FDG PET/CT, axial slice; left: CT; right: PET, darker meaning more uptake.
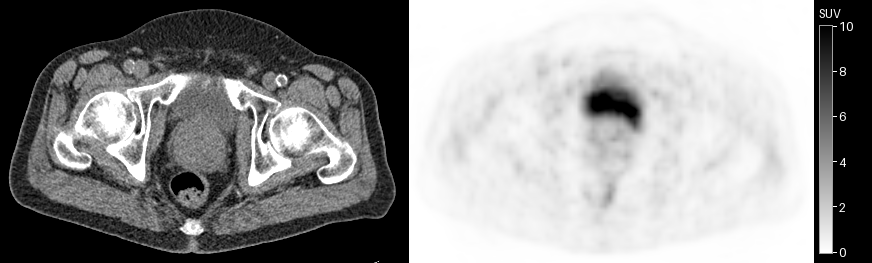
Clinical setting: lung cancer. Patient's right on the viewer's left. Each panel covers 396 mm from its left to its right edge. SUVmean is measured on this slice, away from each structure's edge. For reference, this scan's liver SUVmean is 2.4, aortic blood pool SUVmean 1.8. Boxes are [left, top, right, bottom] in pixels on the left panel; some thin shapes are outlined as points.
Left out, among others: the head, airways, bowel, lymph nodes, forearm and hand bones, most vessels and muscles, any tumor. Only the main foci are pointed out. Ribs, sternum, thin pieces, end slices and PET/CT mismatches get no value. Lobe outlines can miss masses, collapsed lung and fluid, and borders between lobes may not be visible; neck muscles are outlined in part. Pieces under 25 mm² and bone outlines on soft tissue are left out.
The slice passes through the pelvis.
Urinary bladder [172, 74, 235, 132]: peak above SUV 10, the top of the scale. Left femoral artery: [277, 75, 288, 86]. Right external iliac or femoral artery at [124, 59, 134, 72]. Left femoral vein: [263, 73, 276, 89]. The right external iliac or femoral vein is at [133, 61, 148, 77]. The left gluteus maximus is at [218, 175, 371, 232], SUVmean 0.6. Right gluteus maximus, outline 38,161 72,178 139,196 163,213 165,225 160,229 143,228 114,215 63,202 46,194 33,182 32,169, SUVmean 0.7. The right gluteus medius is at [47, 124, 54, 141]. The left iliopsoas is at [287, 78, 325, 114], SUVmean 0.8. The right iliopsoas is at [89, 64, 123, 85], SUVmean 0.7. The left acetabulum, superior pubic ramus and ischium are at outline 220,78 239,79 253,92 280,102 277,111 266,116 260,138 282,152 289,159 289,166 283,171 273,172 259,185 249,185 253,116 246,109 232,105, SUVmean 1.2. Right acetabulum, superior pubic ramus and ischium, outline 172,73 175,75 185,73 196,75 196,77 191,76 191,83 171,103 168,105 158,103 152,109 149,115 148,140 143,159 145,175 143,180 138,180 130,174 119,158 107,151 107,147 130,133 140,131 140,107 136,101 130,103 124,97 127,97 127,90 151,86, SUVmean 1.3. Coccyx or lowest sacrum: [183, 219, 202, 234]. Left femur, [269, 107, 355, 182], SUVmean 0.5. The right femur is at [54, 91, 136, 168], SUVmean 0.6.